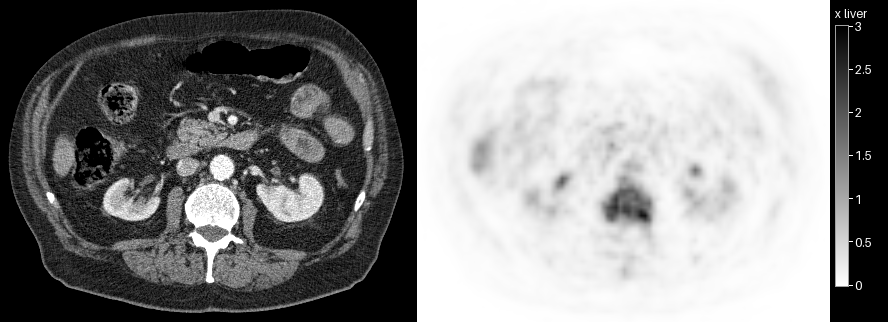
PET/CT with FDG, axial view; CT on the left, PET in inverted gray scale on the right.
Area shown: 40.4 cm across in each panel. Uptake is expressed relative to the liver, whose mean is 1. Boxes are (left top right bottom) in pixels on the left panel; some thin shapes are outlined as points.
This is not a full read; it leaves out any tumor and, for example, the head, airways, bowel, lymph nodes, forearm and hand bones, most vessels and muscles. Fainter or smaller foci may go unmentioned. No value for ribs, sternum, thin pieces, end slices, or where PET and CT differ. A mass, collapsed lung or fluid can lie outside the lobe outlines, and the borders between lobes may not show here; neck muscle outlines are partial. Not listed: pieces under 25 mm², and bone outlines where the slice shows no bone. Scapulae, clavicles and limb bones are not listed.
Abdominal level.
Outlined structures:
- Left kidney: (257 175 324 221); mean uptake 0.6 times the liver's
- Right kidney: (103 179 159 220); mean uptake 0.6 times the liver's
- Liver: (53 137 75 176); here 1.0 times the whole liver's mean
- Pancreas: (177 119 222 152); mean uptake 0.5 times the liver's
- Aorta: (209 155 234 180); mean uptake 0.6 times the liver's
- Inferior vena cava: (177 158 199 175); mean uptake 0.4 times the liver's
- Left deep back muscles: (217 250 291 287); mean uptake 0.2 times the liver's
- Right deep back muscles: (127 245 203 281); mean uptake 0.2 times the liver's
- Left psoas: (241 196 253 234)
- Right psoas: (166 190 182 229); mean uptake 0.2 times the liver's
- Vertebra: (186 184 239 230) and outline 194,231 208,242 219,241 229,233 242,241 237,243 231,240 227,246 218,247 214,252 211,261 213,281 206,280 208,252 205,247 195,244 194,238 189,235; mean uptake 1.8 times the liver's
- Right rib: (47 193 53 201)
- Left rib: (355 193 364 210)